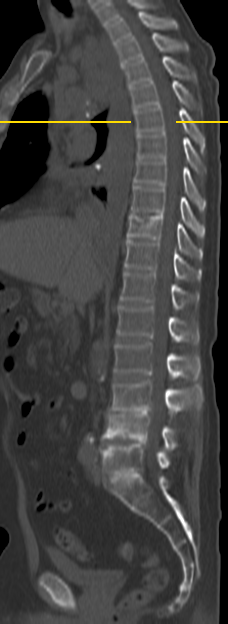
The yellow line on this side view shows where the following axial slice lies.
The line runs through the body of T6.
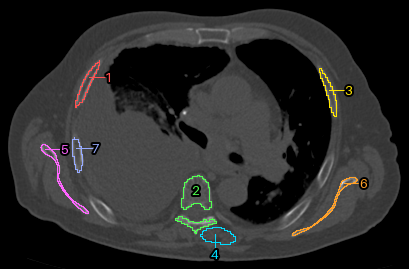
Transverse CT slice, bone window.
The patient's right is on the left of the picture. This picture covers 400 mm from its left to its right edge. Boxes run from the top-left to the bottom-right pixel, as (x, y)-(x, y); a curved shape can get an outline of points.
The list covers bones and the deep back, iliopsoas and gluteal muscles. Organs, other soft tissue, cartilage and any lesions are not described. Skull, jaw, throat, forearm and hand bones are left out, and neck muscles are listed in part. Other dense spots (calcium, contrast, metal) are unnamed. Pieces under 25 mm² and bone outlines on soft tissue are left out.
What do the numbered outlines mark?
1: right 4th rib
2: T6 vertebra
3: left 4th rib
4: left deep back muscles
5: right scapula
6: left scapula
7: right 5th rib
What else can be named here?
Left 5th rib: (317, 154)-(333, 187)
Left 6th rib: outline (305, 200) (308, 200) (308, 204) (304, 212) (288, 226) (277, 229) (283, 217)
Right 6th rib: (91, 197)-(116, 222)
Sternum: (194, 28)-(229, 43)
Right deep back muscles: (159, 223)-(190, 241)